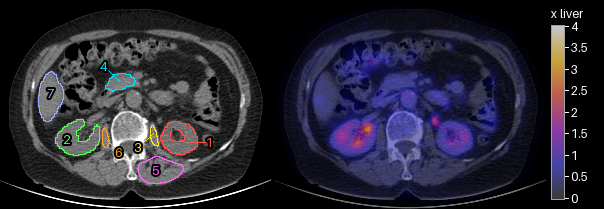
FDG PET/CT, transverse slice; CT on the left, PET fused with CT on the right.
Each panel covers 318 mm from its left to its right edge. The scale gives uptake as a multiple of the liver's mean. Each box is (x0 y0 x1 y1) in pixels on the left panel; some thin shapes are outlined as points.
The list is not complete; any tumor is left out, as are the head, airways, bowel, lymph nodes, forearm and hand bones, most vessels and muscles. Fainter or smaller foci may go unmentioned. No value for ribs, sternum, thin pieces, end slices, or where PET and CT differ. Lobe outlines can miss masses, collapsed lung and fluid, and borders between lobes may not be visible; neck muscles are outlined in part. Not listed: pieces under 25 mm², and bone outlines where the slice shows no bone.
The slice passes through the abdomen.
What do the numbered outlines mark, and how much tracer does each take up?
1: left kidney, mean uptake 1.1 times the liver's
2: right kidney, mean uptake 1.4 times the liver's
3: left psoas
4: pancreas, mean uptake 0.7 times the liver's
5: left deep back muscles, mean uptake 0.3 times the liver's
6: right psoas
7: liver
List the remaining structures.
Aorta: (126 90 142 107); mean uptake 0.9 times the liver's
Inferior vena cava: (107 98 115 106)
Right deep back muscles: (76 159 125 183); mean uptake 0.3 times the liver's
Vertebrae (parts of two levels): (111 111 146 161) and outline 121,153 125,154 129,159 138,153 141,156 131,167 135,174 135,178 130,179 127,177 129,165 124,159 119,159; mean uptake 0.7 times the liver's
Left ribs: (241 95 244 105) and (220 142 229 149) and (189 159 196 161)
On PET there is increased uptake at (79 138 85 145) and (88 124 96 133), in or next to the right kidney (highest among them: peak uptake 3.0 times the liver's mean).